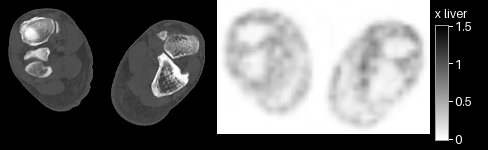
FDG PET/CT, axial slice (bone window); CT on the left, PET in inverted gray scale on the right.
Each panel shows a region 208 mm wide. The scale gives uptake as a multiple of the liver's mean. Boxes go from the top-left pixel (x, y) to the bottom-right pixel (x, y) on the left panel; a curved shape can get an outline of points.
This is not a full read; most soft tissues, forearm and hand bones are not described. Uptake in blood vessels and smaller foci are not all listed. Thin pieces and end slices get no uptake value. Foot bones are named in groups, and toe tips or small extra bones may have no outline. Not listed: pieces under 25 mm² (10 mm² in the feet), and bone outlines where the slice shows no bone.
Ankle or foot level.
Left tarsal bones (151, 30) to (199, 99): mean uptake 0.1 times the liver's. Right tarsal bones, (20, 17) to (61, 79), mean uptake 0.1 times the liver's.